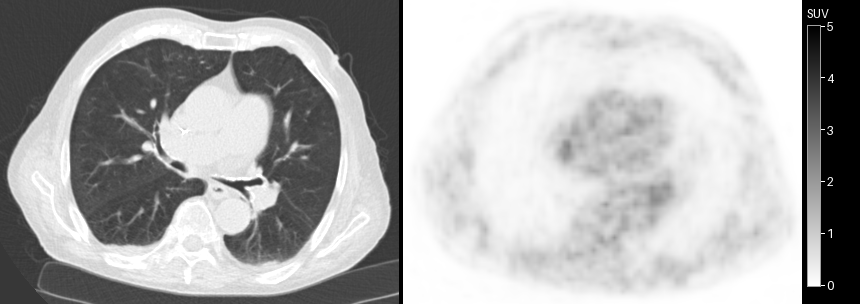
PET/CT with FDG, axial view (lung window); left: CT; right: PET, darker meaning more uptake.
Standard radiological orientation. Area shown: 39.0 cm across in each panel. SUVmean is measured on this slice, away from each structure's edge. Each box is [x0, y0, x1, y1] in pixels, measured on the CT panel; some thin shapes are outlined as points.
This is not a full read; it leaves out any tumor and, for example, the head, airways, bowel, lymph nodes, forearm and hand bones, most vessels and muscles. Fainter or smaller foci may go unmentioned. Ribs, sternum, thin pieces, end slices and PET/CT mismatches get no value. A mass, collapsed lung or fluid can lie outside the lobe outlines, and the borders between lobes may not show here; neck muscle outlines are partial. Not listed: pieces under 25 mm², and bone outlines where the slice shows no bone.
Thoracic level.
| Structure | Location | Uptake |
|---|---|---|
| left lower lobe | [223, 205, 313, 267] | SUVmean 0.4 |
| right lower lobe | [83, 170, 206, 247] | SUVmean 0.3 |
| left upper lobe | [231, 46, 341, 229] | SUVmean 0.3 |
| right upper lobe | [69, 39, 230, 215] | SUVmean 0.2 |
| aorta | [185, 86, 228, 129] and [216, 199, 248, 233] | SUVmean 1.2 |
| pulmonary artery | [169, 96, 265, 162] and [257, 191, 273, 206] | SUVmean 1.2 |
| left deep back muscles | [194, 263, 230, 284] | SUVmean 0.8 |
| right deep back muscles | [152, 259, 184, 279] | SUVmean 0.7 |
| left scapula | outline 362,212 368,217 363,225 330,251 318,255 | - |
| right scapula | outline 35,172 52,186 53,206 56,213 68,228 78,234 79,239 76,239 58,221 49,197 32,180 | SUVmean 0.8 |
| sternum | [200, 32, 238, 48] | - |
| vertebrae (parts of two levels) | [176, 202, 215, 242] and [157, 247, 218, 267] and [185, 267, 190, 282] | SUVmean 1.0 |
| right ribs | [82, 48, 116, 82] and [62, 140, 68, 185] and [69, 207, 88, 242] and [106, 254, 156, 267] | - |
| left ribs | [306, 60, 336, 96] and [337, 151, 345, 193] and [311, 213, 333, 250] and [256, 263, 299, 282] | - |